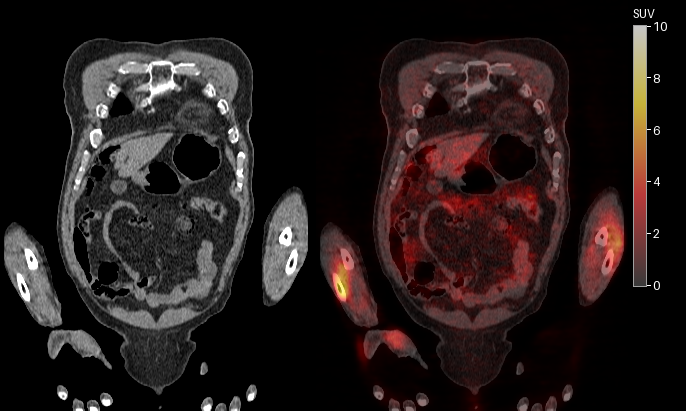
PET/CT with FDG, coronal reformat; CT on the left, PET fused with CT on the right.
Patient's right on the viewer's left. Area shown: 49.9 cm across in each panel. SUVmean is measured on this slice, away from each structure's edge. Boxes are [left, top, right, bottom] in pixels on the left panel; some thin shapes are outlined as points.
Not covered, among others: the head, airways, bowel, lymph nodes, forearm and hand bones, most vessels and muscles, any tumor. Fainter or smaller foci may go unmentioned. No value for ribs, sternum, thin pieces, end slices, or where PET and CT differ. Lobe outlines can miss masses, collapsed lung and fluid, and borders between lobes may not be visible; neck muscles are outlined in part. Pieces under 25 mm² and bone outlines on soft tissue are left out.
The plane lies in the front part of the trunk.
The liver is at [113, 133, 171, 175], SUVmean about 2.1. The right middle lobe is at [110, 99, 131, 115]. The right upper lobe is at [117, 92, 126, 98]. Stomach [131, 133, 220, 192]: SUVmean about 0.3. Sternum at [147, 60, 173, 100]. Right ribs: [107, 84, 114, 97] and [96, 103, 106, 115] and [90, 129, 99, 140]. The left ribs are at [196, 68, 201, 72] and [202, 84, 215, 97] and [218, 99, 228, 113] and [229, 128, 237, 142].
Focal uptake in or next to an elbow, forearm or hand, at [18, 263, 32, 297]: peak SUV 7.8 in this picture. An area of increased uptake lies in or next to an elbow, forearm or hand, covering [289, 223, 305, 260]; peak SUV 5.5 in this picture.